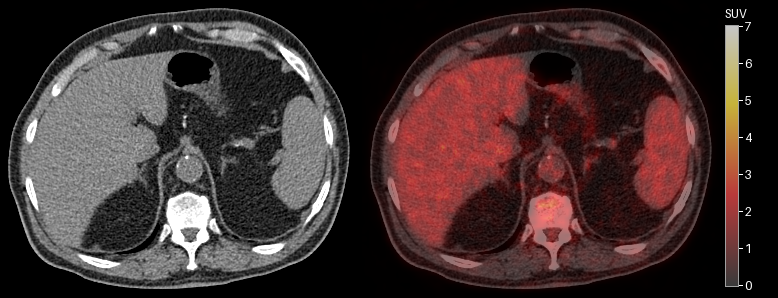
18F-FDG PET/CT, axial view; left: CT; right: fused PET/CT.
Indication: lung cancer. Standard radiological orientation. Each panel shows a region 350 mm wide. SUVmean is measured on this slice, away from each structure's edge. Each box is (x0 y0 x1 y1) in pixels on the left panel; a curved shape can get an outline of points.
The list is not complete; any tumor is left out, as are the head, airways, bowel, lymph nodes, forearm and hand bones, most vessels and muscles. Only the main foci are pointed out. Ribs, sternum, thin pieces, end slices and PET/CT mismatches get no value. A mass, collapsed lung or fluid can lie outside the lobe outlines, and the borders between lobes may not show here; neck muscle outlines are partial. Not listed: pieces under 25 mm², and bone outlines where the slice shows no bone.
Abdomen.
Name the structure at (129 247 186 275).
Right deep back muscles, SUVmean about 0.6.
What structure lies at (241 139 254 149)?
Portal and splenic vein.
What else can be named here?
Spleen: (270 96 325 209); SUVmean about 1.9
Right adrenal gland: (136 165 146 186)
Left ribs: (289 56 309 81) and (324 119 331 146) and (304 183 328 224) and (209 220 217 230) and (252 244 282 253)
Aorta: (176 156 203 182); SUVmean about 1.4
Vertebrae (parts of two levels): (167 193 209 238) and (196 230 206 236) and outline 207,236 208,239 195,248 192,257 194,267 190,269 187,267 190,264 189,253 182,244 173,243 172,239 183,240 191,244 201,237; SUVmean about 2.3
Right lower lobe: (136 237 151 249)
Left adrenal gland: (221 157 234 172)
Stomach: (166 50 229 116); SUVmean about 0.4
Liver: (32 51 174 246); SUVmean about 1.9
Left deep back muscles: (198 244 252 269); SUVmean about 0.6
Right ribs: (52 89 57 95) and (27 120 35 142) and (26 179 37 210) and (161 225 170 238) and (81 256 119 267)
Inferior vena cava: (135 142 159 161); SUVmean about 1.9